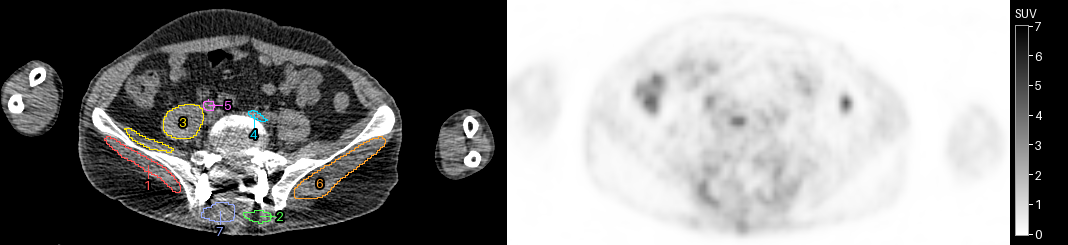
18F-FDG PET/CT, axial slice; CT on the left, PET in inverted gray scale on the right.
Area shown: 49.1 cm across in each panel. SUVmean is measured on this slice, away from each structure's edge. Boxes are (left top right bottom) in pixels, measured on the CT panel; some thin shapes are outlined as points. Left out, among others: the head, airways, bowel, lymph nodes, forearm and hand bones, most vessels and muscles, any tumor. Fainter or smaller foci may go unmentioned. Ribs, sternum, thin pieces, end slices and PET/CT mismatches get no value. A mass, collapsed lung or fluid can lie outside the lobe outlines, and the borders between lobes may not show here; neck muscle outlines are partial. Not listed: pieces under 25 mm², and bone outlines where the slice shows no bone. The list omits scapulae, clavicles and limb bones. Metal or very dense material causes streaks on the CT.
The slice passes through the pelvis.
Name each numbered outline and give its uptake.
1: right gluteus medius, SUVmean about 0.6
2: left deep back muscles
3: right psoas and iliacus, SUVmean about 0.6
4: left iliac vein
5: right iliac artery
6: left gluteus medius, SUVmean about 0.6
7: right deep back muscles, SUVmean about 1.5
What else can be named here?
Left iliac artery: (264 111 276 121)
Right iliac vein: (204 111 214 123)
Left iliacus: outline 368,113 371,115 367,126 347,143 327,154 313,157 298,154 306,145 336,138 348,125; SUVmean about 0.5
Left psoas: (274 110 308 141); SUVmean about 0.6
Left hip bone: outline 381,106 392,110 390,131 358,143 307,172 289,190 283,208 276,211 273,187 281,180 285,169 302,158 323,160 343,149 364,131; SUVmean about 1.2
Right hip bone: outline 95,107 102,109 130,140 185,161 194,176 194,202 189,202 186,190 165,165 93,125; SUVmean about 1.1
Sacrum: (241 146 286 168) and (190 150 220 166); SUVmean about 1.6
Vertebra: (213 115 261 131)